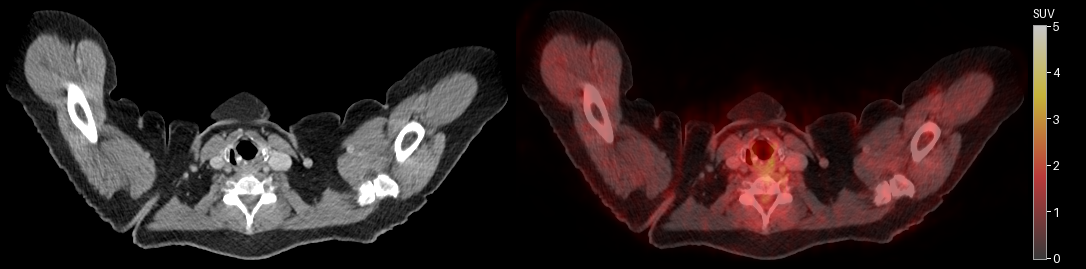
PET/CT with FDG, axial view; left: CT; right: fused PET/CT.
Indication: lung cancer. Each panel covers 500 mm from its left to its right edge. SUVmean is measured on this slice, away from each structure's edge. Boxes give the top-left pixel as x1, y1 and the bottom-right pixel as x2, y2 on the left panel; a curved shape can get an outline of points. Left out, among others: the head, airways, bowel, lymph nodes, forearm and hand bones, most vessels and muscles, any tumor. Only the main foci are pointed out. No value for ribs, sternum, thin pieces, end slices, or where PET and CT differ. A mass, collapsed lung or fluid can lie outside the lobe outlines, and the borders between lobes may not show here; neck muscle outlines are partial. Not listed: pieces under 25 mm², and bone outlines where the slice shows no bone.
Lower neck.
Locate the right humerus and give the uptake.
At x1=65 y1=82 x2=97 y2=143; mean SUV 1.1.
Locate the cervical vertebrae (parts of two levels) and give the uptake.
Outline 244,177 259,182 271,179 261,186 263,192 235,194 249,214 261,200 272,200 258,206 248,228 241,208 224,202 229,193 224,189 231,191 235,188 227,182 237,183 and x1=261 y1=194 x2=275 y2=201; mean SUV 1.7.
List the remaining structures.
Left humerus: x1=394 y1=122 x2=424 y2=163; mean SUV 1.2
Right paraspinal muscles (part): x1=214 y1=206 x2=242 y2=227; mean SUV 1.1
Left scapula: x1=373 y1=174 x2=398 y2=197; mean SUV 1.2
Left paraspinal muscles (part): x1=255 y1=204 x2=283 y2=228; mean SUV 1.2
Left clavicle: x1=357 y1=182 x2=375 y2=203